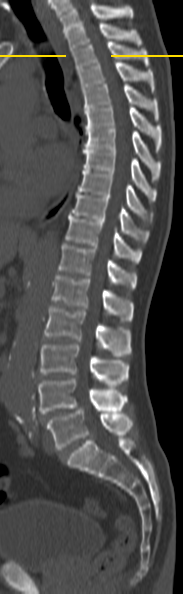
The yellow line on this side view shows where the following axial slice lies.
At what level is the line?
The line runs through the body of T3.
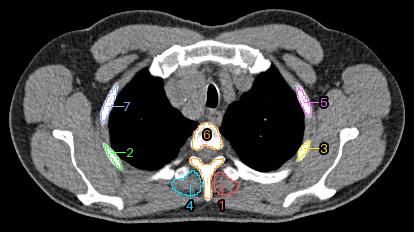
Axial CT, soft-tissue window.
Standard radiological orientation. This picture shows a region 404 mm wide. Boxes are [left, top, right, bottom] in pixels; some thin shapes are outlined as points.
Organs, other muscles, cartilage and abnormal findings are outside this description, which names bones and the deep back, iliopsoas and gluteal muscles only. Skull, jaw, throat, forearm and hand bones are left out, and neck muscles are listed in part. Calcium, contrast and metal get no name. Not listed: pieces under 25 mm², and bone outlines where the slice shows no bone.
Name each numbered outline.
1: left deep back muscles
2: right 3rd rib
3: left 3rd rib
4: right deep back muscles
5: left 2nd rib
6: T3 vertebra
7: right 2nd rib
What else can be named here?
Part of T4: [224, 167, 237, 178] and [175, 167, 186, 178]
Left 1st rib: [255, 61, 270, 72]
Left 4th rib: outline 236,161 256,172 269,175 287,172 282,178 262,182 241,176
Right 1st rib: [149, 66, 168, 77]
Right 4th rib: [156, 168, 173, 177]
Sternum: [181, 41, 238, 65]
Left clavicle: [235, 68, 240, 73]
Left scapula: outline 345,128 355,128 357,134 343,144 340,157 325,178 325,184 335,192 323,199 305,193 284,205 288,194 312,186 333,164 339,151 340,133
Right scapula: outline 54,130 71,133 77,167 99,193 119,197 121,208 107,201 95,200 86,204 79,199 78,195 86,192 87,185 72,161 70,147 53,134